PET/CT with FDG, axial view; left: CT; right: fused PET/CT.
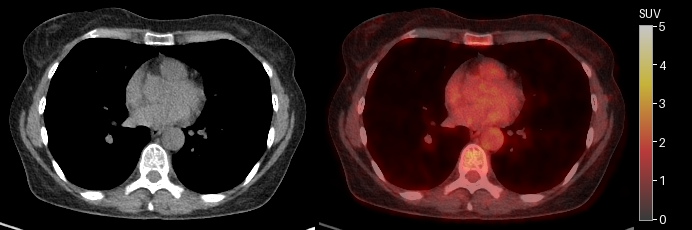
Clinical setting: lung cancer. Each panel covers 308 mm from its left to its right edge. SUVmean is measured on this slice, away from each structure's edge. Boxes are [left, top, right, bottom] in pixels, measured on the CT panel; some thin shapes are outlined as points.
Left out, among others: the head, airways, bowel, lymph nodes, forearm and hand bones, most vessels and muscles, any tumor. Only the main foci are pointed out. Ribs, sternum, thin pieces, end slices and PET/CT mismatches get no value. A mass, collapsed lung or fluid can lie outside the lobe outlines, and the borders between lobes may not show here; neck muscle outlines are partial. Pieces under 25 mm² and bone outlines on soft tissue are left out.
Chest.
[{"structure": "left lower lobe", "location": "[172, 111, 270, 193]", "uptake": "SUVmean about 0.4"}, {"structure": "right lower lobe", "location": "[45, 90, 148, 189]", "uptake": "SUVmean about 0.5"}, {"structure": "right middle lobe", "location": "[48, 39, 155, 101]", "uptake": "SUVmean about 0.3"}, {"structure": "left upper lobe", "location": "[159, 39, 272, 118]", "uptake": "SUVmean about 0.3"}, {"structure": "right upper lobe", "location": "[140, 45, 156, 52]"}, {"structure": "myocardium", "location": "[171, 79, 204, 112]", "uptake": "SUVmean about 1.5"}, {"structure": "left atrium", "location": "[132, 99, 185, 127]", "uptake": "SUVmean about 1.8"}, {"structure": "right atrium", "location": "[123, 70, 141, 106]", "uptake": "SUVmean about 1.5"}, {"structure": "left ventricle", "location": "[164, 86, 185, 105]"}, {"structure": "right ventricle", "location": "[157, 59, 187, 81]", "uptake": "SUVmean about 1.7"}, {"structure": "aorta", "location": "[162, 128, 184, 150] and [143, 77, 161, 100]", "uptake": "SUVmean about 1.9"}, {"structure": "left deep back muscles", "location": "[156, 192, 196, 211]", "uptake": "SUVmean about 0.9"}, {"structure": "right deep back muscles", "location": "[112, 190, 147, 208]", "uptake": "SUVmean about 0.9"}, {"structure": "sternum", "location": "[146, 33, 172, 44]"}, {"structure": "vertebra", "location": "[125, 145, 180, 196]", "uptake": "SUVmean about 2.2"}, {"structure": "right ribs", "location": "[83, 30, 94, 37] and [48, 65, 56, 78] and [39, 99, 44, 113] and [42, 129, 47, 145] and [53, 163, 65, 181] and [83, 193, 102, 199]"}, {"structure": "left ribs", "location": "[264, 65, 271, 76] and [272, 96, 277, 111] and [267, 130, 273, 148] and [243, 166, 257, 184] and [201, 195, 223, 201]"}]